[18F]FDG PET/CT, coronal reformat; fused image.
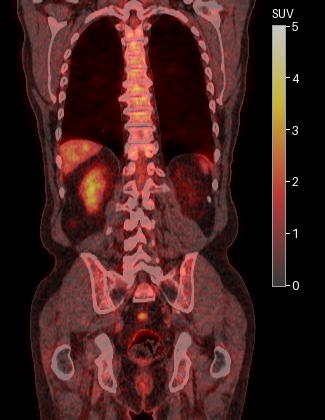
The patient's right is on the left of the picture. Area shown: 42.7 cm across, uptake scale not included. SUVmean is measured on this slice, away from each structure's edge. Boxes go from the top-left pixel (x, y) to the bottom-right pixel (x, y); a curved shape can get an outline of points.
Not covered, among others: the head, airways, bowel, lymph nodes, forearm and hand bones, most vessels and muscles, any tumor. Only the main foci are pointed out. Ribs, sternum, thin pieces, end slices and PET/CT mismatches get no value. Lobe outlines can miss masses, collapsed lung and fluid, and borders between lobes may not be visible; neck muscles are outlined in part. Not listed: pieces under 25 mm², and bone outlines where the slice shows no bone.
The plane lies in the back part of the trunk.
[{"structure": "right kidney", "location": "(80, 169) to (103, 209)", "uptake": "mean SUV 2.7"}, {"structure": "liver", "location": "(60, 139) to (100, 171)", "uptake": "mean SUV 2.1"}, {"structure": "lower lobe of the left lung", "location": "(149, 52) to (211, 162)", "uptake": "mean SUV 0.4"}, {"structure": "lower lobe of the right lung", "location": "(62, 64) to (121, 156)", "uptake": "mean SUV 0.4"}, {"structure": "upper lobe of the left lung", "location": "(150, 15) to (198, 57)", "uptake": "mean SUV 0.3"}, {"structure": "upper lobe of the right lung", "location": "(71, 19) to (121, 70)", "uptake": "mean SUV 0.3"}, {"structure": "spleen", "location": "(202, 161) to (206, 171)"}, {"structure": "left paraspinal muscles", "location": "(147, 201) to (180, 256) and (139, 0) to (152, 5)", "uptake": "mean SUV 0.7"}, {"structure": "right paraspinal muscles", "location": "(110, 0) to (126, 6) and (115, 251) to (121, 256)"}, {"structure": "left gluteus maximus", "location": "(204, 384) to (227, 419) and (227, 309) to (243, 353)", "uptake": "mean SUV 0.6"}, {"structure": "right gluteus maximus", "location": "(59, 394) to (79, 419) and (41, 300) to (55, 348)", "uptake": "mean SUV 0.5"}, {"structure": "left gluteus medius", "location": "(195, 259) to (235, 342)", "uptake": "mean SUV 0.7"}, {"structure": "right gluteus medius", "location": "(54, 259) to (91, 342)", "uptake": "mean SUV 0.6"}, {"structure": "left iliac bone", "location": "(175, 251) to (196, 312)", "uptake": "mean SUV 1.4"}, {"structure": "left pelvic bone", "location": "(169, 334) to (190, 391)", "uptake": "mean SUV 0.9"}, {"structure": "right iliac bone", "location": "(81, 253) to (111, 312)", "uptake": "mean SUV 1.4"}, {"structure": "right pelvic bone", "location": "(94, 334) to (115, 391)", "uptake": "mean SUV 1.0"}, {"structure": "sacrum", "location": "(106, 270) to (133, 308) and (151, 268) to (177, 306) and (132, 285) to (154, 301)", "uptake": "mean SUV 1.0"}, {"structure": "left clavicle", "location": "(184, 0) to (193, 3)"}, {"structure": "right clavicle", "location": "(67, 0) to (76, 3)"}, {"structure": "left femur", "location": "(210, 347) to (229, 378)", "uptake": "mean SUV 0.4"}, {"structure": "right femur", "location": "(51, 345) to (73, 380)", "uptake": "mean SUV 0.4"}, {"structure": "left scapula", "location": "outline (194, 0) (202, 0) (203, 2) (208, 2) (209, 0) (215, 0) (216, 3) (221, 7) (219, 11) (219, 16) (220, 17) (220, 21) (219, 22) (219, 25) (218, 26) (218, 29) (219, 30) (219, 33) (220, 34) (220, 40) (221, 41) (221, 48) (223, 52) (223, 72) (224, 73) (224, 85) (223, 86) (223, 91) (221, 94) (221, 104) (218, 104) (216, 100) (217, 97) (218, 97) (220, 95) (222, 91) (222, 88) (223, 87) (223, 84) (224, 83) (224, 77) (223, 76) (223, 73) (221, 70) (221, 47) (219, 44) (219, 37) (218, 36) (218, 34) (213, 24) (211, 23) (210, 21) (208, 21) (206, 20) (206, 19) (204, 18) (203, 16) (200, 16) (199, 14) (197, 14) (196, 11) (194, 10) (194, 7) (193, 6) (193, 2)", "uptake": "mean SUV 0.9"}, {"structure": "right scapula", "location": "outline (48, 17) (54, 17) (58, 22) (66, 22) (63, 27) (57, 30) (50, 45) (48, 68) (49, 87) (55, 97) (53, 102) (48, 91) (48, 51) (51, 40) and (32, 0) to (42, 3)", "uptake": "mean SUV 0.9"}, {"structure": "vertebrae (parts of 17 levels)", "location": "(125, 0) to (140, 10) and (108, 6) to (128, 20) and (137, 6) to (155, 20) and (123, 21) to (143, 40) and (125, 41) to (144, 55) and (125, 54) to (146, 68) and (125, 69) to (149, 81) and (126, 82) to (149, 96) and (126, 97) to (152, 110) and (126, 112) to (152, 125) and (128, 127) to (152, 141) and (128, 144) to (152, 158) and (128, 161) to (133, 173) and (147, 161) to (154, 173) and outline (148, 178) (151, 178) (152, 183) (156, 186) (165, 184) (168, 186) (168, 190) (153, 190) (150, 192) (147, 199) (147, 207) (144, 207) (141, 191) (146, 185) and (122, 180) to (138, 207) and outline (129, 197) (131, 197) (131, 211) (135, 214) (140, 208) (142, 215) (150, 221) (150, 228) (142, 226) (140, 220) (136, 221) (133, 228) (129, 228) (130, 212) (127, 209) (117, 209) (116, 211) (115, 204) (117, 202) (118, 204) (124, 204) and (149, 199) to (154, 209) and (123, 219) to (127, 230) and (152, 221) to (154, 226) and (128, 229) to (145, 248) and (123, 240) to (127, 250) and outline (139, 246) (149, 258) (148, 260) (137, 258) (131, 267) (129, 267) (127, 265) (126, 257) (131, 257) (136, 253) and (122, 257) to (125, 265) and (127, 262) to (155, 275)", "uptake": "mean SUV 1.9"}, {"structure": "right ribs", "location": "outline (104, 7) (107, 7) (108, 14) (99, 14) (98, 16) (94, 16) (91, 20) (87, 21) (87, 17) (89, 17) (95, 11) (100, 11) and (117, 24) to (121, 29) and (71, 34) to (77, 42) and (122, 39) to (124, 44) and (64, 49) to (70, 59) and (61, 64) to (67, 72) and (60, 77) to (66, 87) and (59, 92) to (65, 102) and (59, 109) to (63, 119) and (56, 127) to (60, 140) and (125, 142) to (127, 151) and (57, 156) to (60, 166) and (123, 167) to (128, 175) and (59, 187) to (63, 196)"}, {"structure": "left ribs", "location": "outline (159, 6) (178, 11) (183, 17) (185, 17) (185, 20) (181, 20) (177, 16) (174, 16) (173, 14) (167, 14) (166, 12) (155, 12) (156, 7) and (144, 24) to (149, 29) and (190, 26) to (198, 35) and (144, 37) to (146, 44) and (199, 41) to (204, 50) and (202, 52) to (207, 63) and (204, 67) to (210, 78) and (206, 82) to (212, 95) and (209, 101) to (213, 111) and (212, 122) to (217, 134) and (153, 142) to (157, 153) and (214, 148) to (218, 160) and (155, 169) to (164, 175) and (212, 178) to (215, 188) and (207, 195) to (209, 200)"}]